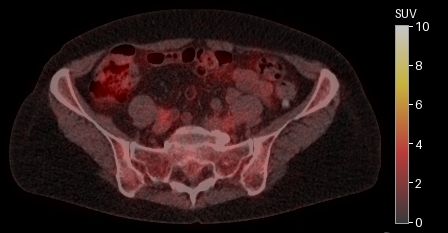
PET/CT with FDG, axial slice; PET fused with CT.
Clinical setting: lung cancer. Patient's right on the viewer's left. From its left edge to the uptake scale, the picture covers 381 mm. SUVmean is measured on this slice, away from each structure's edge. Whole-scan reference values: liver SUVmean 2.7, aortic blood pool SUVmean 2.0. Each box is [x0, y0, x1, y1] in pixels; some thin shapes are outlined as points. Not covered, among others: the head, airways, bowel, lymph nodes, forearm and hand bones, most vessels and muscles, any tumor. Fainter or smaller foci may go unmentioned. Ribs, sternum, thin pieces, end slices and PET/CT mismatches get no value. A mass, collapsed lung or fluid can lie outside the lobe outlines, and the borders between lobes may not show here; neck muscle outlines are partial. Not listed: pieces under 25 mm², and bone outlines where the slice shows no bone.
Pelvic level.
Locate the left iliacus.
Outline 309,95 305,106 297,114 271,131 259,134 259,128 268,124 276,116 288,112.
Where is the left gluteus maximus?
At [273, 173, 283, 180].
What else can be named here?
Left psoas: [230, 96, 260, 124]; SUVmean 1.2
Right iliac vein: [152, 119, 168, 134]
Left gluteus medius: outline 332,101 335,102 334,115 325,131 285,168 273,171 270,162 276,142 283,133; SUVmean 0.7
Right gluteus maximus: [96, 170, 112, 184]
Vertebra: [176, 125, 206, 132]
Sacrum: [130, 138, 252, 204]; SUVmean 1.7
Left iliac artery: [226, 116, 237, 124]
Right gluteus medius: outline 53,101 94,128 108,145 114,159 114,171 104,168 65,135 53,112; SUVmean 0.8
Left deep back muscles: [199, 187, 238, 206]; SUVmean 0.8
Left iliac vein: [202, 118, 229, 131]
Right iliacus: outline 87,107 91,108 93,112 111,119 125,133 125,137 102,126 87,111
Right ilium: outline 64,67 69,68 72,91 84,111 116,138 131,144 129,161 143,179 143,184 132,197 119,191 118,167 109,139 88,118 59,101 50,89 53,75; SUVmean 1.5
Right iliac artery: [156, 108, 168, 118]
Right psoas: [129, 96, 157, 126]; SUVmean 1.0
Right deep back muscles: [146, 189, 186, 208]; SUVmean 1.0
Left ilium: outline 321,68 328,68 335,76 337,89 334,97 325,106 289,121 280,130 269,148 265,186 257,194 250,195 239,181 242,169 255,151 253,139 269,135 303,111 315,92; SUVmean 1.6